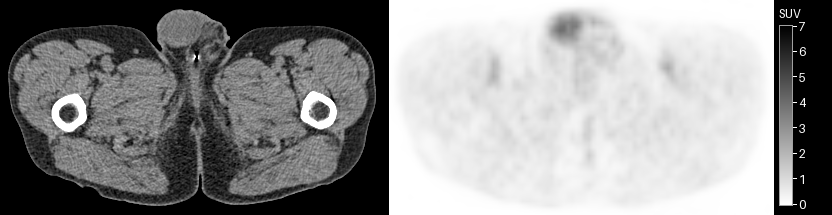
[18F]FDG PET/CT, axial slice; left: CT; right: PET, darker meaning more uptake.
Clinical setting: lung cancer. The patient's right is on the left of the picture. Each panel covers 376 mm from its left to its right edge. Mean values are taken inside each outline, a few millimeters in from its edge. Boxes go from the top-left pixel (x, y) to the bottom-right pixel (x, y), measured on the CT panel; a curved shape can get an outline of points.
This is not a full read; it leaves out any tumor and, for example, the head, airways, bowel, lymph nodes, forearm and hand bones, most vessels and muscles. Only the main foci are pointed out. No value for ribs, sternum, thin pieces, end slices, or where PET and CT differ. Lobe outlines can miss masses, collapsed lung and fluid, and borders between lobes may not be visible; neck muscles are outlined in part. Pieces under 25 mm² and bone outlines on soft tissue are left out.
Level of the upper thighs, below the pelvic bones.
The left gluteus maximus is at (237, 138) to (336, 192), SUVmean 0.5. Right gluteus maximus (55, 141) to (163, 191): SUVmean 0.5. Left femur (300, 91) to (336, 129): SUVmean 0.7. The right femur is at (51, 94) to (86, 131), SUVmean 0.6.